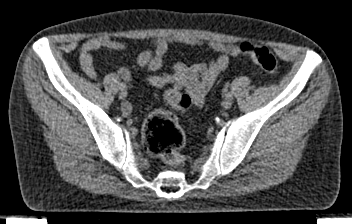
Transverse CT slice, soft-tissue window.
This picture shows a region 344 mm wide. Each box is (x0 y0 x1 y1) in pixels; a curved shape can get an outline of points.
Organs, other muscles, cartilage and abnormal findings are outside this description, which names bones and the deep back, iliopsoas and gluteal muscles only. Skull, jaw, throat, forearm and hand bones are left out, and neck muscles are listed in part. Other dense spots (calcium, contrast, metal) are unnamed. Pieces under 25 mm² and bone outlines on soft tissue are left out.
The slice passes through the pelvis.
Structures:
Left ilium: outline 307,50 317,53 320,62 309,73 300,91 264,120 240,162 222,174 221,150 228,127 247,113 266,106 291,86 301,72
Right ilium: outline 41,38 47,38 53,59 67,82 120,127 124,140 121,166 104,157 81,110 51,82 44,61 33,48
Sacrum: outline 224,127 218,152 220,174 213,177 206,188 191,188 181,196 164,197 149,186 133,185 125,177 125,133 135,169 145,181 150,183 162,172 178,172 183,174 187,184 194,184 202,176 204,164
Left gluteus maximus: outline 296,143 303,144 303,151 291,173 283,179 238,193 215,193 219,184 232,180 258,161 277,157
Right gluteus maximus: outline 44,130 53,133 74,155 120,177 129,184 129,196 96,191 68,179 45,142
Left gluteus medius: outline 319,81 326,83 327,94 314,122 271,151 253,156 253,147 262,133 303,103
Right gluteus medius: outline 27,77 32,78 53,103 87,130 95,143 93,151 82,152 74,148 38,116 25,91
Left gluteus minimus: outline 312,81 311,91 303,100 272,120 273,113 289,103
Right gluteus minimus: outline 34,60 41,64 47,79 77,109 80,117 74,116 45,91 34,71
Left iliopsoas: outline 296,60 301,61 298,76 266,105 245,111 231,94 230,84 236,78 247,78 250,86 257,89 280,80
Right iliopsoas: (61 63 120 106)